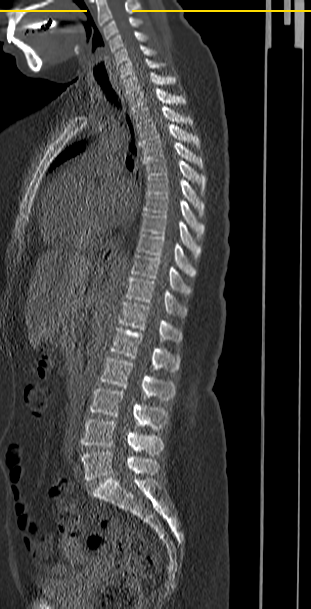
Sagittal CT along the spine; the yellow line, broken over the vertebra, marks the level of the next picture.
The line crosses the C2 vertebral body.
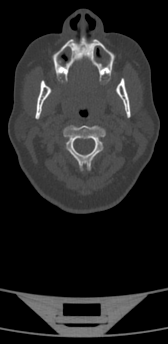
Transverse CT slice, bone window.
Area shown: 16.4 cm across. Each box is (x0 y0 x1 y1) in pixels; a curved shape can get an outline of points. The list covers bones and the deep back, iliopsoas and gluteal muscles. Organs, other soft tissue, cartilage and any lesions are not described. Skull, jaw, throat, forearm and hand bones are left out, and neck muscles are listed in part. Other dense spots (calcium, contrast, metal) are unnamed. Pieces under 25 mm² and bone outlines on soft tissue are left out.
[{"structure": "C2", "location": "(63 126 105 169)"}]